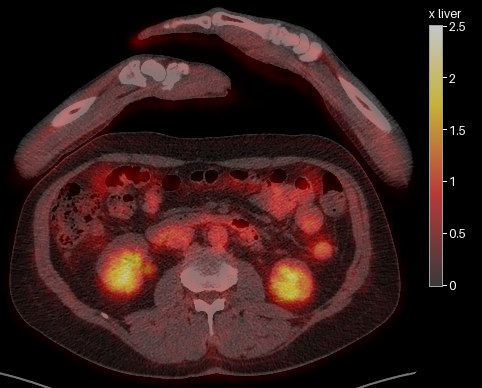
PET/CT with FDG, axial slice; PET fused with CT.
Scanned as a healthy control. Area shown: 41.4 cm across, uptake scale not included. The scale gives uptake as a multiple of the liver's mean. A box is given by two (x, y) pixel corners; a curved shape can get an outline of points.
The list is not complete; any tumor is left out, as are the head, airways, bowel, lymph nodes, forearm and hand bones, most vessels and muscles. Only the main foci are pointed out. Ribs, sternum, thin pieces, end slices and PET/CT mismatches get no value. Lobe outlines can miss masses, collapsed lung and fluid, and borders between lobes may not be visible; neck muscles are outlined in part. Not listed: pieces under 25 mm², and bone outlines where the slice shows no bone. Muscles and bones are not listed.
The slice passes through the abdomen.
| Structure | Location | Uptake |
|---|---|---|
| left kidney | (270, 258)-(314, 300) | about 1.4 x liver |
| right kidney | (95, 233)-(146, 292) | about 1.1 x liver |
| aorta | (207, 226)-(228, 246) | about 0.9 x liver |
| IVC | (167, 227)-(192, 248) | about 0.9 x liver |
On PET there is increased uptake at (120, 263)-(128, 281), in or next to the right kidney (up to 2.2 x liver).